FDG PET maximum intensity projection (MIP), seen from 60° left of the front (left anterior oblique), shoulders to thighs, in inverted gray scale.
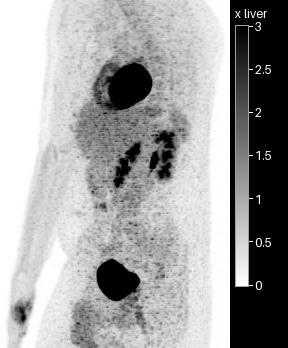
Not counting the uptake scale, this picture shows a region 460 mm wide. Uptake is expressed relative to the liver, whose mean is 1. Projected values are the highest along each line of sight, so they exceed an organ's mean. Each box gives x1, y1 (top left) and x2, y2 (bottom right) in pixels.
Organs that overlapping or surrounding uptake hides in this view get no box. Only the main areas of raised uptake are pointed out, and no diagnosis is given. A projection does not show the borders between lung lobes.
Heart, x1=89 y1=54 x2=152 y2=118, peak above the display maximum of 3 x liver. Liver x1=70 y1=93 x2=153 y2=178: around 1.4 on the scale as projected. Spleen x1=157 y1=99 x2=191 y2=149: around 1.2 on the scale as projected. Left kidney, x1=145 y1=124 x2=180 y2=186, peak above the display maximum of 3 x liver. Right kidney x1=105 y1=137 x2=146 y2=196: peak above the display maximum of 3 x liver. The bladder is at x1=94 y1=258 x2=141 y2=302, peak above the display maximum of 3 x liver.
Focal uptake in or next to an arm or hand, at x1=14 y1=305 x2=27 y2=323: peak above the display maximum of 3 x liver.